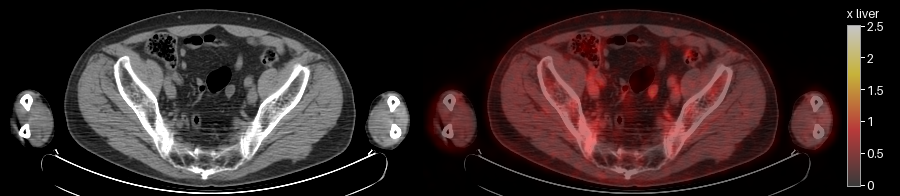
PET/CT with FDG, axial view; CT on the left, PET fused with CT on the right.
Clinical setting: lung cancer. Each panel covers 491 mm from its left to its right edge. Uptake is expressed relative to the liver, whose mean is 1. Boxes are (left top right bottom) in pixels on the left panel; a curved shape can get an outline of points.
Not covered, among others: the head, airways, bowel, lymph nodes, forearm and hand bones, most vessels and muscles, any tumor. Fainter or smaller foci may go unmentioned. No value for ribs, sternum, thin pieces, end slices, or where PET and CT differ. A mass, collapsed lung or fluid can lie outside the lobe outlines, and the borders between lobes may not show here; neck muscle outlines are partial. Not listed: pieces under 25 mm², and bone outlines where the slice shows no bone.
Pelvic level.
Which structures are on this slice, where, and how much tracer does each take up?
Left iliac artery at (244 77 252 87). The right iliac artery is at (164 76 170 89). The left iliac vein is at (247 88 256 103). The right iliac vein is at (166 85 175 98). The right deep back muscles are at (181 171 194 176). The left gluteus maximus is at outline 306,131 317,131 320,135 304,154 280,158 252,172 241,172 243,167 276,142, mean uptake 0.4 times the liver's. The right gluteus maximus is at outline 93,124 115,129 135,139 160,156 173,173 162,172 123,153 110,144, mean uptake 0.4 times the liver's. The left gluteus medius is at outline 327,74 332,76 339,95 338,109 333,120 323,127 276,137 276,133 287,122 318,97, mean uptake 0.4 times the liver's. Right gluteus medius outline 90,65 96,68 97,85 107,103 140,130 143,136 122,127 92,123 85,116 80,102 80,86 83,74: mean uptake 0.4 times the liver's. Left gluteus minimus, outline 317,69 324,70 326,74 316,95 293,117 281,121 302,98, mean uptake 0.3 times the liver's. Right gluteus minimus, outline 102,60 108,63 112,83 133,111 134,120 121,112 103,90 99,73 99,63, mean uptake 0.4 times the liver's. Left iliopsoas outline 304,54 308,56 307,61 295,65 278,88 266,96 260,94 257,84 264,71 281,70 294,58: mean uptake 0.4 times the liver's. The right iliopsoas is at (113 47 161 91), mean uptake 0.4 times the liver's. The left ilium is at outline 297,66 307,67 309,71 299,100 262,139 252,156 246,158 247,133 261,104 287,82, mean uptake 0.5 times the liver's. Right ilium outline 122,57 128,58 133,73 156,100 167,135 164,152 157,149 137,114 119,91 114,65: mean uptake 0.6 times the liver's. Sacrum (166 133 246 178): mean uptake 0.3 times the liver's.